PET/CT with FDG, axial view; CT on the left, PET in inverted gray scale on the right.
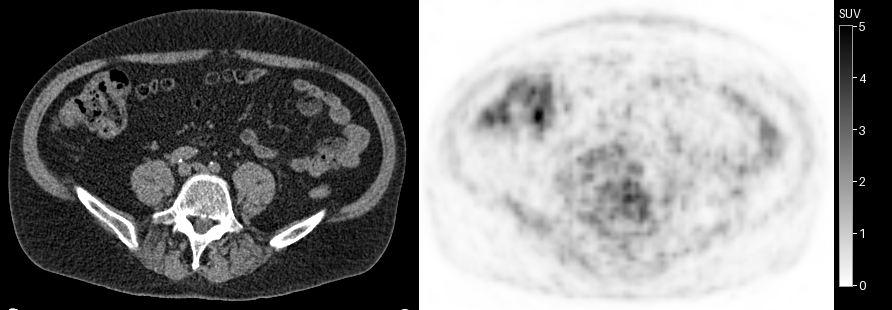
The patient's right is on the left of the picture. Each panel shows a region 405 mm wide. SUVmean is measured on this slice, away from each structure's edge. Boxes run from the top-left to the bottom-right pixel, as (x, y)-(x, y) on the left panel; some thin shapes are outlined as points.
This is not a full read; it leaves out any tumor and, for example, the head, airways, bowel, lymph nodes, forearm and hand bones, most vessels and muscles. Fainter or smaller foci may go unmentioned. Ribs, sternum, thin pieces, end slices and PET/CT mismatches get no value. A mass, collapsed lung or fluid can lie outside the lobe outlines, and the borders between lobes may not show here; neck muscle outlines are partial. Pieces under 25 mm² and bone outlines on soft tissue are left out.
Lower abdomen, at the iliac crests.
Left iliac artery: (208, 160)-(219, 172). Right iliac artery: (169, 147)-(196, 164). Left common iliac vein at (194, 162)-(208, 173). The right common iliac vein is at (177, 164)-(190, 176). Left paraspinal muscles, (205, 239)-(265, 281), mean SUV 1.0. Right paraspinal muscles, (142, 231)-(190, 276), mean SUV 1.0. The right gluteus medius is at (91, 217)-(111, 233). Left psoas muscle, (234, 164)-(273, 215), mean SUV 1.2. The right psoas muscle is at (134, 162)-(173, 203), mean SUV 1.4. Left iliac bone outline (322, 210) (322, 218) (298, 240) (279, 249) (269, 244) (272, 237): mean SUV 1.1. The right iliac bone is at outline (75, 187) (87, 191) (108, 210) (133, 225) (136, 249) (131, 249) (113, 227) (81, 203), mean SUV 1.5. The vertebra is at outline (195, 176) (217, 177) (224, 182) (231, 212) (242, 227) (226, 230) (219, 238) (209, 241) (197, 257) (197, 266) (192, 267) (194, 251) (189, 237) (178, 230) (176, 221) (154, 221) (154, 214) (168, 210) (188, 180), mean SUV 2.5.